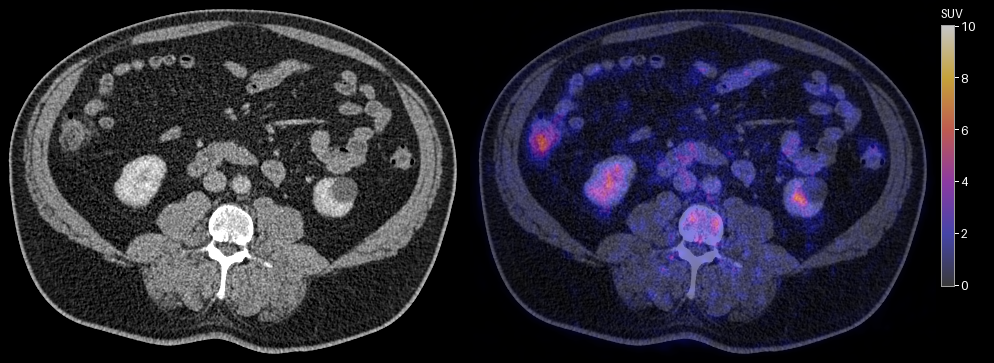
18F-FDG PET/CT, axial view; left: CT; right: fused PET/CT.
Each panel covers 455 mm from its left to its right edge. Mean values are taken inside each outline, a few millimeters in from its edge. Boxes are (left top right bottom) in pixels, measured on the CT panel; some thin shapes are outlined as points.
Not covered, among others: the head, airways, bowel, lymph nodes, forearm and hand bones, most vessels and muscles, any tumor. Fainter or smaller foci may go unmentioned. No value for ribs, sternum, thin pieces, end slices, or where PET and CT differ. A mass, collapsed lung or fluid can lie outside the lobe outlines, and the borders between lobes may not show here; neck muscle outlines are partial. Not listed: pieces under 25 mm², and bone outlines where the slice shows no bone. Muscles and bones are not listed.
The slice passes through the abdomen.
On this slice:
Left kidney: (314 178 356 216); SUVmean 2.5
Right kidney: (114 155 165 205); SUVmean 3.2
Aorta: (231 175 250 193); SUVmean 1.9
Inferior vena cava: (203 171 225 191); SUVmean 2.4
On PET there is increased uptake at (322 192 335 204), in or next to the left kidney (peak SUV 6.5 in this picture). On PET there is increased uptake at (123 172 144 197) and (144 165 149 173), in or next to the right kidney (highest among them: peak SUV 5.5 in this picture).
There is increased uptake outside the named organs at (63 133 79 153) (peak SUV 6.3 in this picture).